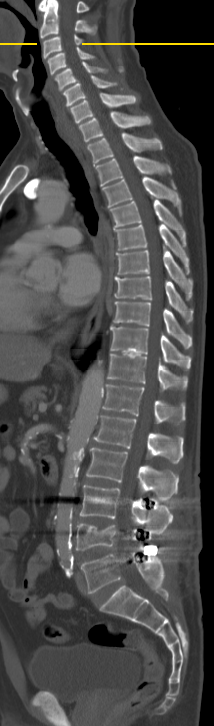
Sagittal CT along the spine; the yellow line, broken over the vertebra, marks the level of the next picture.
The line crosses the C3 vertebral body.
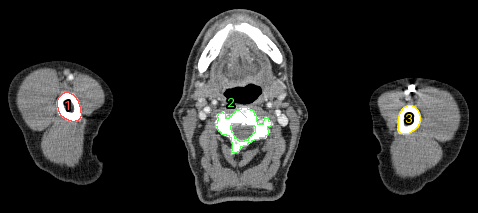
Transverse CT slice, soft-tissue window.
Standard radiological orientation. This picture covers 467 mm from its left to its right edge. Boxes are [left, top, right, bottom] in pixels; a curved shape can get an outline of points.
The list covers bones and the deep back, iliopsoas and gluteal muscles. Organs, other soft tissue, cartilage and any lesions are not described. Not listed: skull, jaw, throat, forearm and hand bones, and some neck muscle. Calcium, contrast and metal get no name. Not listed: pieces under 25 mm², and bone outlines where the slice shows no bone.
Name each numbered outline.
1: right humerus
2: C3
3: left humerus